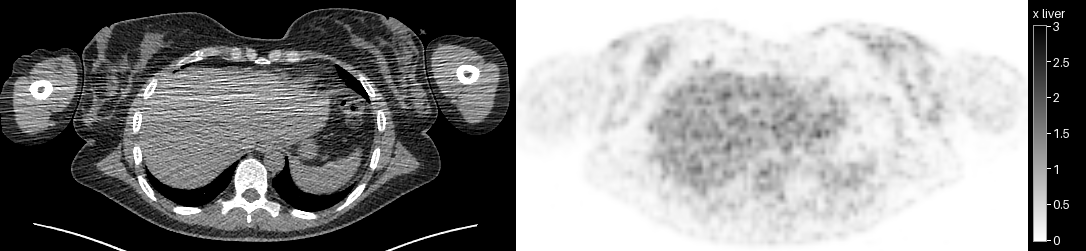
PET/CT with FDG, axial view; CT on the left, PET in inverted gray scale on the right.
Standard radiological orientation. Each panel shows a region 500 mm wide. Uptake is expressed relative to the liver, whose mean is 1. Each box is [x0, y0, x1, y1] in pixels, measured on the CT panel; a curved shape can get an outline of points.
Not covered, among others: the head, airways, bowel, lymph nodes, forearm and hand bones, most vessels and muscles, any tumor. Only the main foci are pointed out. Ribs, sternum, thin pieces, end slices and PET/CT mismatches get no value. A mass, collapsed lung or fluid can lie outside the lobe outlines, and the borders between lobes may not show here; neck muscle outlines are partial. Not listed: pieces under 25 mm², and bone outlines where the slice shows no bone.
Level of the lung bases and upper abdomen.
| Structure | Location | Uptake |
|---|---|---|
| liver | [141, 68, 303, 186] | here 1.0 times the whole liver's mean |
| lower lobe of the left lung | outline 285,155 298,185 310,192 327,194 357,182 346,197 329,208 320,211 295,208 285,202 273,186 273,180 284,169 and [362, 95, 369, 102] | about 0.3 x liver |
| lower lobe of the right lung | outline 241,157 232,170 228,185 203,205 172,202 153,188 147,174 148,169 159,181 181,189 203,186 | about 0.5 x liver |
| upper lobe of the left lung | [339, 68, 366, 94] | - |
| spleen | [293, 152, 360, 189] | about 0.8 x liver |
| stomach with its contents | [305, 144, 311, 153] | - |
| right ventricle | [300, 78, 311, 88] | - |
| aorta | [264, 151, 284, 173] | about 0.7 x liver |
| IVC | [230, 141, 244, 154] | - |
| left paraspinal muscles | [254, 210, 299, 229] | about 0.3 x liver |
| right paraspinal muscles | [203, 209, 245, 226] | about 0.3 x liver |
| left humerus | [456, 65, 479, 83] | about 0.3 x liver |
| right humerus | [29, 80, 52, 99] | about 0.2 x liver |
| vertebra | [223, 159, 279, 215] | about 0.9 x liver |
| right ribs | [188, 52, 200, 61] and [144, 82, 156, 98] and [134, 112, 140, 131] and [134, 147, 140, 163] and [138, 176, 156, 200] and [174, 207, 200, 214] | - |
| left ribs | [360, 76, 374, 95] and [378, 112, 385, 129] and [371, 149, 379, 169] and [337, 184, 364, 209] and [291, 210, 314, 218] | - |